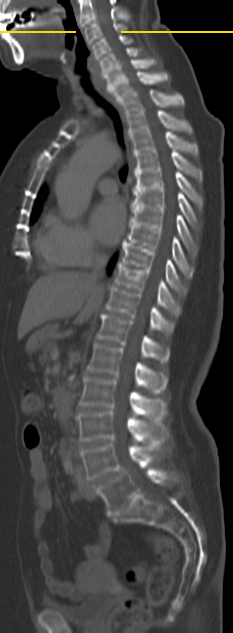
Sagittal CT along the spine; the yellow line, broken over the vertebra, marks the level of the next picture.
The slice is at C3.
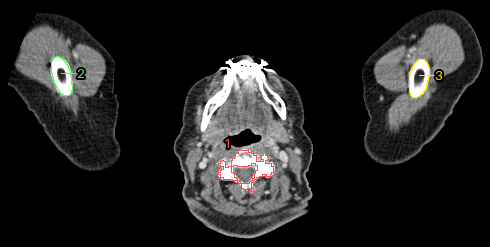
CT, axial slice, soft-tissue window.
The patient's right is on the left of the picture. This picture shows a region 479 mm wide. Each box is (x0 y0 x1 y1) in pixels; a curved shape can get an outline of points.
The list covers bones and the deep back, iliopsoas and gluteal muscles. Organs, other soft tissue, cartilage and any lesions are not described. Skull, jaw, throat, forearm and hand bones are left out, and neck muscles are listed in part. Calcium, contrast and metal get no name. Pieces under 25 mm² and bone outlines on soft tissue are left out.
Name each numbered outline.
1: C3 vertebra
2: right humerus
3: left humerus